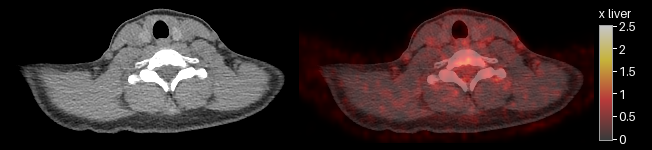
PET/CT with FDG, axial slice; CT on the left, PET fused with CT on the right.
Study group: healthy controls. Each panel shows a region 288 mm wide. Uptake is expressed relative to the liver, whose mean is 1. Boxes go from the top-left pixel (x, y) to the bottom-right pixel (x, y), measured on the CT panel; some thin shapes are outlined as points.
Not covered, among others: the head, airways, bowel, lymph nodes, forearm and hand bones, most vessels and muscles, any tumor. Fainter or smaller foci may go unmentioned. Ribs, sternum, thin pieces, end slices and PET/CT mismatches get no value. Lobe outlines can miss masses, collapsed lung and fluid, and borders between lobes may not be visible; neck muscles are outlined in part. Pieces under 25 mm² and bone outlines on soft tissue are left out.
Lower neck.
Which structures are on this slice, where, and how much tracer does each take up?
Outlined structures:
Left lobe of the thyroid: (170, 27) to (181, 40)
Right lobe of the thyroid: (140, 30) to (151, 42)
Left paraspinal muscles (part): (176, 80) to (204, 107); about 0.3 x liver
Right paraspinal muscles (part): (133, 85) to (162, 108); about 0.4 x liver
Vertebrae (parts of two levels): (136, 49) to (198, 90) and (194, 69) to (206, 76) and (128, 76) to (138, 82); about 0.8 x liver